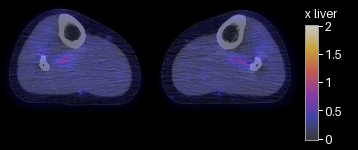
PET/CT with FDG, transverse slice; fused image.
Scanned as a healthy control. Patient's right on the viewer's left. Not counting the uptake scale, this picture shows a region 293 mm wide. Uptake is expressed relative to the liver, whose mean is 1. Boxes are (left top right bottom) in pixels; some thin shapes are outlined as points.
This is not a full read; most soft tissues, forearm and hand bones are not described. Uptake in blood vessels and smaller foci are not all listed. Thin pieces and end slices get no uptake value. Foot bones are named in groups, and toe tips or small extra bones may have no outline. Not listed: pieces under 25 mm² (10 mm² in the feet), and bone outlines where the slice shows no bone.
Lower legs.
| Structure | Location | Uptake |
|---|---|---|
| left fibula | (250 57 261 70) | - |
| right fibula | (39 56 49 70) | - |
| left tibia | (216 14 245 49) | mean uptake 0.1 times the liver's |
| right tibia | (58 14 85 48) | mean uptake 0.1 times the liver's |